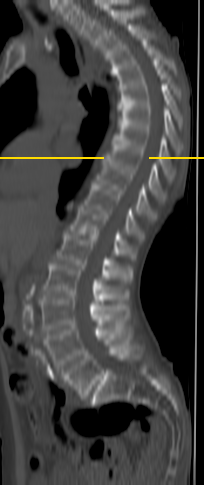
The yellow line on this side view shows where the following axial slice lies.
The line crosses the T9 vertebral body.
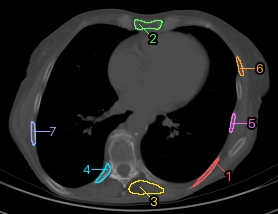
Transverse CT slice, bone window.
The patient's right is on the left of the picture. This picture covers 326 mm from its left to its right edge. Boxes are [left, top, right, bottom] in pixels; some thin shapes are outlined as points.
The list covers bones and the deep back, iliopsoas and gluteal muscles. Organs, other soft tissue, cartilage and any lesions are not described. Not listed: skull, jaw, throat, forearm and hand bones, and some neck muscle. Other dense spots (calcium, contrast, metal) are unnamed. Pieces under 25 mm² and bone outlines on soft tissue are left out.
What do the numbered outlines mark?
1: left 8th rib
2: sternum
3: left deep back muscles
4: right 9th rib
5: left 7th rib
6: left 5th rib
7: right 7th rib
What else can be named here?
Part of T8: [110, 176, 133, 186]
T9 vertebra: [108, 133, 138, 176]
Left 6th rib: [236, 82, 241, 99]
Left 9th rib: [138, 160, 161, 181]
Right 5th rib: [43, 62, 53, 83]
Right 6th rib: [34, 94, 40, 112]
Right 8th rib: [46, 177, 70, 193]
Left scapula: [229, 138, 245, 156]
Right deep back muscles: [91, 182, 119, 197]